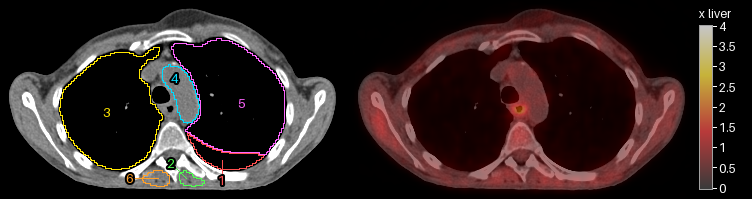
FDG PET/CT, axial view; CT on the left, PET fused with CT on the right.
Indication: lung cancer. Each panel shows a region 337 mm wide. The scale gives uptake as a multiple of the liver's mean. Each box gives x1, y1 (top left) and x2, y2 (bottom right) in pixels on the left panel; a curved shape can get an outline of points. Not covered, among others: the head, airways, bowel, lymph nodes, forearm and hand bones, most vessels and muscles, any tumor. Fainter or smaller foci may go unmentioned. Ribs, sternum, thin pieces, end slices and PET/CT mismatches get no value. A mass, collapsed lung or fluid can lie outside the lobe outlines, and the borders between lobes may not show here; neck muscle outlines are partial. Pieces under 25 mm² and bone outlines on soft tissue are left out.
Chest.
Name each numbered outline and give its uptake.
1: left lower lobe, mean uptake 0.3 times the liver's
2: left deep back muscles, mean uptake 0.9 times the liver's
3: right upper lobe, mean uptake 0.2 times the liver's
4: aorta, mean uptake 0.7 times the liver's
5: left upper lobe, mean uptake 0.2 times the liver's
6: right deep back muscles, mean uptake 0.9 times the liver's
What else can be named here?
Left scapula: outline 320,91 324,92 323,102 297,144 282,162 284,154 297,140 305,122 312,115 314,97
Right scapula: outline 24,93 29,93 33,98 45,129 72,167 66,165 63,157 42,130 35,113 24,104 22,98
Sternum: x1=143 y1=31 x2=191 y2=49
Vertebrae (parts of two levels): x1=156 y1=123 x2=189 y2=152 and x1=177 y1=155 x2=204 y2=176 and x1=157 y1=156 x2=166 y2=165 and x1=165 y1=169 x2=178 y2=180; mean uptake 1.0 times the liver's
Right ribs: x1=77 y1=56 x2=95 y2=72 and x1=53 y1=89 x2=61 y2=108 and x1=57 y1=124 x2=65 y2=142 and x1=123 y1=149 x2=157 y2=177 and x1=76 y1=152 x2=92 y2=168
Left ribs: x1=225 y1=33 x2=249 y2=48 and x1=276 y1=69 x2=287 y2=86 and x1=287 y1=104 x2=292 y2=125 and x1=268 y1=140 x2=283 y2=162 and outline 189,146 208,165 223,172 246,173 246,176 242,179 209,178 187,154
There is a focus of increased uptake in the chest, near the midline, next to the aorta and the right upper lobe (peak uptake 2.2 times the liver's mean), at x1=163 y1=104 x2=173 y2=115.